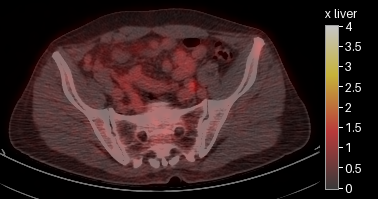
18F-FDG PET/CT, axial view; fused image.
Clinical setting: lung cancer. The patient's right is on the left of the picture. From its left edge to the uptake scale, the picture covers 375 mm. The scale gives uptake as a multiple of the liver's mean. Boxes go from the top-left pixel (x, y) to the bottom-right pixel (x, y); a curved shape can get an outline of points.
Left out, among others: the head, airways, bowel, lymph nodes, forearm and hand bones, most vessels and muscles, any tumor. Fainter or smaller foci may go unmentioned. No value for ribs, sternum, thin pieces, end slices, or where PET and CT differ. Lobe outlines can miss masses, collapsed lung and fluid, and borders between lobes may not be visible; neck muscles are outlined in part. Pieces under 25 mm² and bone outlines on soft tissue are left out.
The slice passes through the pelvis.
[{"structure": "left iliac artery", "location": "(197, 88) to (205, 97)"}, {"structure": "right iliac artery", "location": "(120, 83) to (127, 85)"}, {"structure": "left iliac vein", "location": "(180, 88) to (194, 99)"}, {"structure": "right iliac vein", "location": "(112, 90) to (122, 100)"}, {"structure": "left deep back muscles", "location": "(181, 162) to (186, 165)"}, {"structure": "right deep back muscles", "location": "(136, 164) to (154, 173)"}, {"structure": "left gluteus maximus", "location": "(203, 124) to (278, 169)", "uptake": "mean uptake 0.2 times the liver's"}, {"structure": "right gluteus maximus", "location": "outline (44, 129) (90, 144) (125, 167) (128, 174) (104, 170) (52, 147) (42, 135)", "uptake": "mean uptake 0.3 times the liver's"}, {"structure": "left gluteus medius", "location": "outline (272, 65) (278, 68) (281, 77) (282, 92) (278, 110) (267, 118) (223, 133) (226, 121) (262, 88)", "uptake": "mean uptake 0.3 times the liver's"}, {"structure": "right gluteus medius", "location": "outline (43, 75) (58, 107) (68, 116) (88, 126) (94, 134) (93, 139) (64, 130) (44, 128) (38, 124) (34, 117) (34, 87) (37, 79)", "uptake": "mean uptake 0.3 times the liver's"}, {"structure": "left gluteus minimus", "location": "outline (262, 51) (266, 52) (269, 60) (265, 79) (251, 98) (238, 105) (239, 98) (255, 80)", "uptake": "mean uptake 0.3 times the liver's"}, {"structure": "right gluteus minimus", "location": "outline (52, 65) (56, 69) (61, 91) (82, 118) (67, 112) (52, 97) (48, 85) (49, 68)", "uptake": "mean uptake 0.4 times the liver's"}, {"structure": "left iliopsoas", "location": "(197, 45) to (250, 98)", "uptake": "mean uptake 0.2 times the liver's"}, {"structure": "right iliopsoas", "location": "(66, 60) to (113, 107)", "uptake": "mean uptake 0.3 times the liver's"}, {"structure": "left ilium", "location": "outline (255, 38) (263, 41) (255, 78) (249, 88) (233, 102) (212, 145) (200, 156) (201, 125) (208, 118) (207, 102) (226, 99) (238, 88) (245, 76)", "uptake": "mean uptake 0.4 times the liver's"}, {"structure": "right ilium", "location": "outline (54, 52) (58, 52) (67, 66) (78, 96) (97, 110) (107, 110) (110, 132) (118, 145) (122, 162) (111, 155) (88, 118) (66, 96) (60, 70) (52, 56)", "uptake": "mean uptake 0.5 times the liver's"}, {"structure": "sacrum", "location": "(110, 102) to (206, 167)", "uptake": "mean uptake 0.6 times the liver's"}]